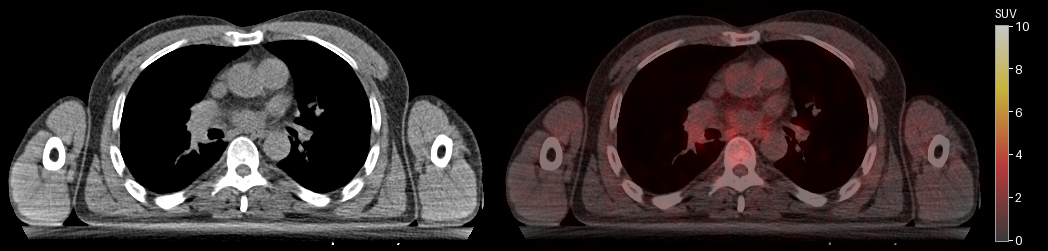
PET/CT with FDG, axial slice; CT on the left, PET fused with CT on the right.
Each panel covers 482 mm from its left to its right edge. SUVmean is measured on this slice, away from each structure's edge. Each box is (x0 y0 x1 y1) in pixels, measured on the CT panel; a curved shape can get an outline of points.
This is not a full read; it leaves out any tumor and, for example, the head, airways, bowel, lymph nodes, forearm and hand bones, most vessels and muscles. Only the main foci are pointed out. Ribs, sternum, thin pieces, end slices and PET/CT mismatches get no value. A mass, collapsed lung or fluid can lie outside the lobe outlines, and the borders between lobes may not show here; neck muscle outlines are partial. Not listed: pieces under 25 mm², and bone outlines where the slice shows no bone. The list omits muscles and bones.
Chest.
Lower lobe of the left lung, (278 130 369 192), mean SUV 0.4. Lower lobe of the right lung (123 132 225 192): mean SUV 0.5. The upper lobe of the left lung is at (266 40 371 132), mean SUV 0.4. Upper lobe of the right lung (121 46 248 151): mean SUV 0.3. The left atrium is at (235 110 257 125). Aorta (227 63 260 97) and (263 132 289 160): mean SUV 1.1. Pulmonary artery (258 60 288 89) and (195 118 208 131) and (303 130 311 139): mean SUV 1.1.